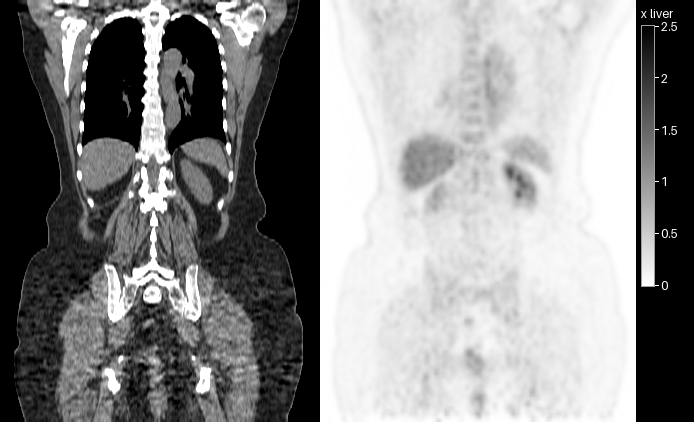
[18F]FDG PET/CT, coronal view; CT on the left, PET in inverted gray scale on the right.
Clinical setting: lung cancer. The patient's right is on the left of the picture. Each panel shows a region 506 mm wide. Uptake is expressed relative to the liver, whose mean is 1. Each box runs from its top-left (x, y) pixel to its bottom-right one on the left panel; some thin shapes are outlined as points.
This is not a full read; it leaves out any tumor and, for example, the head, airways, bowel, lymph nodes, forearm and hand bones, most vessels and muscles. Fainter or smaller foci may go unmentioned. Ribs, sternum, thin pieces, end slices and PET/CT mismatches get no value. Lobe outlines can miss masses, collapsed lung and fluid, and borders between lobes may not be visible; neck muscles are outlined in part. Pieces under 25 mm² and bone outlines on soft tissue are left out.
The plane lies in the back part of the trunk.
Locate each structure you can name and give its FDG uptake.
[{"structure": "left kidney", "location": "(181, 159) to (212, 202)", "uptake": "about 1.2 x liver"}, {"structure": "liver", "location": "(81, 138) to (134, 190)", "uptake": "mean uptake on this slice 1.1 times the whole liver's mean"}, {"structure": "lower lobe of the left lung", "location": "(169, 75) to (225, 152) and (177, 75) to (181, 90)", "uptake": "about 0.3 x liver"}, {"structure": "lower lobe of the right lung", "location": "(82, 59) to (144, 149)", "uptake": "about 0.3 x liver"}, {"structure": "upper lobe of the left lung", "location": "(162, 16) to (221, 80)", "uptake": "about 0.2 x liver"}, {"structure": "upper lobe of the right lung", "location": "(87, 19) to (144, 77)", "uptake": "about 0.2 x liver"}, {"structure": "spleen", "location": "(182, 138) to (227, 177)", "uptake": "about 0.7 x liver"}, {"structure": "aorta", "location": "(164, 50) to (181, 127)", "uptake": "about 0.7 x liver"}, {"structure": "pulmonary artery", "location": "(180, 66) to (193, 87)"}, {"structure": "left paraspinal muscles", "location": "(158, 203) to (194, 268) and (163, 0) to (172, 2)", "uptake": "about 0.2 x liver"}, {"structure": "right paraspinal muscles", "location": "(111, 206) to (147, 271) and (133, 0) to (147, 5)", "uptake": "about 0.2 x liver"}, {"structure": "left gluteus maximus", "location": "(205, 291) to (256, 421)", "uptake": "about 0.2 x liver"}, {"structure": "right gluteus maximus", "location": "(59, 294) to (103, 421)", "uptake": "about 0.2 x liver"}, {"structure": "left gluteus medius", "location": "(198, 269) to (216, 305)", "uptake": "about 0.2 x liver"}, {"structure": "right gluteus medius", "location": "(90, 269) to (107, 312)", "uptake": "about 0.2 x liver"}, {"structure": "left iliac bone", "location": "(184, 266) to (200, 321)", "uptake": "about 0.4 x liver"}, {"structure": "left ischium", "location": "(196, 366) to (209, 393)", "uptake": "about 0.3 x liver"}, {"structure": "left pelvic bone", "location": "(192, 356) to (195, 358)"}, {"structure": "right iliac bone", "location": "(105, 266) to (121, 321)", "uptake": "about 0.5 x liver"}, {"structure": "right ischium", "location": "(106, 369) to (119, 393)"}, {"structure": "right pelvic bone", "location": "(118, 356) to (121, 362)"}, {"structure": "sacrum", "location": "outline (123, 275) (127, 275) (128, 278) (133, 278) (134, 275) (137, 281) (140, 278) (145, 278) (146, 275) (150, 275) (149, 280) (138, 284) (132, 297) (131, 305) (124, 315) (122, 315) (120, 302) (122, 291) (125, 287) and outline (153, 275) (162, 278) (163, 281) (173, 281) (174, 278) (178, 278) (179, 290) (182, 291) (186, 300) (182, 315) (172, 305) (168, 288) (164, 287) (163, 283) (158, 283) and (144, 288) to (160, 302)", "uptake": "about 0.4 x liver"}, {"structure": "left clavicle", "location": "(216, 0) to (237, 12)"}, {"structure": "right clavicle", "location": "(70, 0) to (87, 5)"}, {"structure": "left humerus", "location": "(241, 3) to (265, 30)", "uptake": "about 0.2 x liver"}, {"structure": "right humerus", "location": "(55, 9) to (64, 18)"}, {"structure": "left scapula", "location": "(221, 9) to (253, 46)", "uptake": "about 0.4 x liver"}, {"structure": "right scapula", "location": "(62, 16) to (86, 93) and (55, 0) to (69, 5)", "uptake": "about 0.4 x liver"}, {"structure": "vertebrae (parts of 18 levels)", "location": "(150, 0) to (160, 5) and (142, 3) to (168, 15) and (133, 9) to (168, 30) and (145, 31) to (160, 46) and (145, 44) to (160, 58) and (145, 59) to (158, 71) and (145, 72) to (157, 83) and (144, 84) to (157, 99) and (143, 97) to (160, 112) and (143, 113) to (163, 127) and (141, 128) to (164, 146) and (139, 147) to (165, 162) and (141, 166) to (146, 180) and (159, 166) to (165, 180) and (139, 181) to (174, 212) and (129, 191) to (133, 196) and (163, 200) to (166, 208) and (140, 203) to (143, 212) and (150, 213) to (157, 224) and (150, 228) to (156, 243) and (150, 244) to (156, 258) and outline (151, 259) (154, 259) (154, 262) (157, 263) (160, 269) (168, 269) (171, 272) (171, 277) (164, 277) (157, 268) (148, 268) (147, 271) (143, 272) (141, 277) (137, 277) (136, 269) (142, 269) (143, 266) (147, 266) (151, 262)", "uptake": "about 0.6 x liver"}, {"structure": "right ribs", "location": "outline (122, 9) (130, 9) (130, 12) (134, 18) (131, 18) (130, 15) (121, 15) (120, 18) (114, 18) (113, 21) (106, 21) (105, 24) (106, 19) (108, 19) (109, 16) (112, 16) (113, 13) (121, 13) and (91, 31) to (97, 40) and (85, 44) to (90, 55) and (82, 63) to (86, 71) and (81, 81) to (85, 93) and (81, 100) to (83, 112) and (80, 122) to (83, 133) and (77, 144) to (80, 155) and (136, 153) to (138, 158) and (77, 172) to (80, 180) and (133, 172) to (139, 183) and (88, 197) to (92, 205)"}, {"structure": "left ribs", "location": "(171, 16) to (177, 21) and (196, 16) to (206, 24) and (213, 28) to (218, 37) and (218, 44) to (223, 55) and (221, 63) to (226, 71) and (223, 81) to (226, 90) and (222, 100) to (226, 108) and (223, 119) to (226, 130) and (227, 144) to (230, 155) and (167, 169) to (171, 180) and (229, 172) to (232, 180) and (218, 200) to (223, 208)"}]